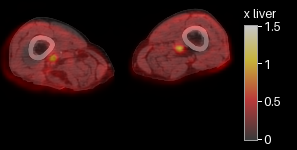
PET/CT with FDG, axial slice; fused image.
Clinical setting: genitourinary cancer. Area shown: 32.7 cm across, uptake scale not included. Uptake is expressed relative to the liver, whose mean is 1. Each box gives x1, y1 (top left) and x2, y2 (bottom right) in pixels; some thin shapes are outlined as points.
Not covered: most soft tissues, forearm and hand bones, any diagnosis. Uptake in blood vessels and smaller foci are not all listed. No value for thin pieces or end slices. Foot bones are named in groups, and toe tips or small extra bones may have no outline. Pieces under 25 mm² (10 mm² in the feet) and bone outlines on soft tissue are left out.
Thigh level.
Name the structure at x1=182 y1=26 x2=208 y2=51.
Left femur, mean uptake 0.2 times the liver's.
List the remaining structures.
Right femur: x1=28 y1=35 x2=54 y2=60; mean uptake 0.2 times the liver's